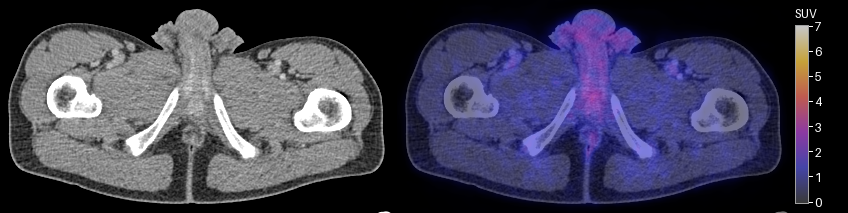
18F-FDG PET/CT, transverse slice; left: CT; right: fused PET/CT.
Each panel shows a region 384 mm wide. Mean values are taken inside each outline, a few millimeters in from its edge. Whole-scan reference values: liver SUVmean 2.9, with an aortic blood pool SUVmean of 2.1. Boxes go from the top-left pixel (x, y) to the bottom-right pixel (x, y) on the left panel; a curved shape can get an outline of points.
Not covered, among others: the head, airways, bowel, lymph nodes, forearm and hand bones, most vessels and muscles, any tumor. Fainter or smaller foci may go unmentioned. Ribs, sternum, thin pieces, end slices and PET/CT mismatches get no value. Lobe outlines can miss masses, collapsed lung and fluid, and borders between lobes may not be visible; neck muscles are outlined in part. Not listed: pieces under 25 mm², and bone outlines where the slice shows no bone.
The slice passes through the pelvis.
Anatomy and uptake:
- Left gluteus maximus: (210, 141) to (355, 189); mean SUV 0.9
- Right gluteus maximus: (36, 132) to (171, 188); mean SUV 0.7
- Left ischiopubic ramus and ischium: outline (215, 95) (222, 101) (234, 131) (254, 147) (252, 157) (243, 157) (227, 138) (213, 104); mean SUV 1.3
- Right ischiopubic ramus and ischium: outline (175, 88) (177, 100) (172, 111) (145, 149) (140, 154) (133, 154) (127, 139) (155, 123); mean SUV 1.2
- Left femur: (295, 88) to (351, 132); mean SUV 0.6
- Right femur: (46, 75) to (101, 118); mean SUV 0.6